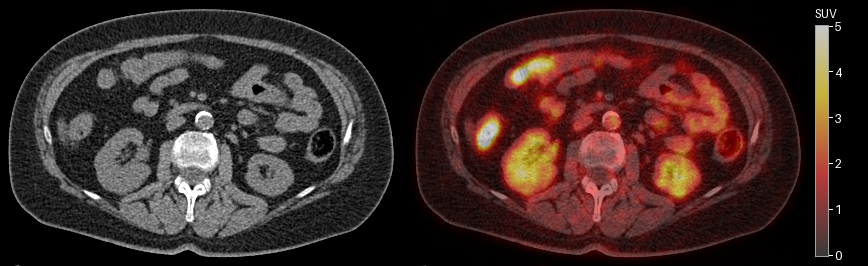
[18F]FDG PET/CT, transverse slice; CT on the left, PET fused with CT on the right.
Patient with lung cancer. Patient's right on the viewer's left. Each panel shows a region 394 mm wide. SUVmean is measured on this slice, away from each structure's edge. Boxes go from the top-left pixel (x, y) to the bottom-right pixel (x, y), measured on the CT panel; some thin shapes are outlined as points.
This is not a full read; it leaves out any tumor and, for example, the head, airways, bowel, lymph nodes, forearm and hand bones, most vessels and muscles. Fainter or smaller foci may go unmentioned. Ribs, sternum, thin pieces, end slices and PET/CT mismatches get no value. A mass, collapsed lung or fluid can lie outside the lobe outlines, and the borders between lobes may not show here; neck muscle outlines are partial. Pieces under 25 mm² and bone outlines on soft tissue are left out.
Abdomen.
Left kidney (246, 153) to (292, 195): SUVmean 2.9. Right kidney, (95, 128) to (149, 193), SUVmean 3.1. Liver: (58, 120) to (66, 139). Aorta (195, 111) to (214, 129): SUVmean 2.2. The inferior vena cava is at (167, 116) to (185, 129). Left deep back muscles, (196, 191) to (258, 233), SUVmean 0.8. Right deep back muscles (124, 191) to (185, 230): SUVmean 0.9. Left psoas (219, 145) to (231, 181): SUVmean 0.9. Right psoas: (158, 142) to (169, 178). Vertebrae (parts of two levels) (173, 131) to (217, 163) and (201, 164) to (208, 167) and (175, 176) to (180, 184) and (202, 179) to (209, 190) and outline (182, 182) (185, 182) (192, 191) (196, 185) (203, 185) (205, 188) (205, 192) (199, 193) (194, 199) (191, 221) (186, 218) (189, 201) (186, 194) (179, 190): SUVmean 1.4. The right ribs are at (44, 127) to (51, 141) and (82, 190) to (98, 198). Left ribs at (344, 127) to (349, 141) and (298, 187) to (314, 195).
Increased uptake in or close to the left kidney lies at (268, 175) to (276, 178); peak SUV 4.2 in this picture. Increased uptake in or close to the right kidney lies at (110, 169) to (119, 177); peak SUV 4.4 in this picture.
There is increased uptake outside the named organs at (105, 61) to (141, 82) (peak above SUV 5, the top of the scale). Uptake is also increased at (71, 122) to (90, 147) (peak above SUV 5, the top of the scale).